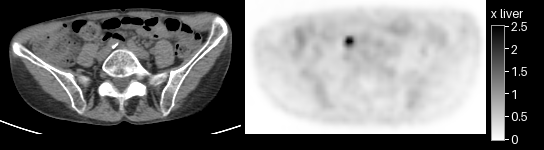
[18F]FDG PET/CT, transverse slice; CT on the left, PET in inverted gray scale on the right.
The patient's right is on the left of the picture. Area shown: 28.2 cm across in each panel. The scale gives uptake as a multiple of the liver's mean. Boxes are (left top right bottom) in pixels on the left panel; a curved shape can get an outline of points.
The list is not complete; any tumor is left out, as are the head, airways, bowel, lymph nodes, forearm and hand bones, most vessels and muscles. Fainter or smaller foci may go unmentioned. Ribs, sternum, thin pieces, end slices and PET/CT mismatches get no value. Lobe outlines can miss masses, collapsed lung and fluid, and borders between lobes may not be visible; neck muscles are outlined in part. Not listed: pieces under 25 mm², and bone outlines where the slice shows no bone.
Lower abdomen, at the iliac crests.
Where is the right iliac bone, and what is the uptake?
Outline 16,41 48,65 72,75 85,102 81,113 72,106 66,90 48,70 13,50; about 0.6 x liver.
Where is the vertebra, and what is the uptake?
At (102 50 148 76) and outline 107,86 112,87 115,92 120,94 126,93 131,86 134,86 139,89 141,94 132,95 124,99 121,107 117,97 103,94; about 0.6 x liver.
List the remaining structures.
Right psoas muscle: (77 44 97 65); about 0.4 x liver
Left psoas muscle: (151 41 173 65); about 0.3 x liver
Left common iliac artery: (128 40 135 44)
Right iliac vein: (98 47 109 59)
Left iliac bone: outline 216,17 225,24 226,33 191,67 177,89 173,105 164,115 161,97 170,73 187,64 206,44; about 0.5 x liver
Right gluteus medius: outline 24,60 46,71 66,93 67,101 62,101 47,91 26,68; about 0.4 x liver
Right common iliac artery: (106 40 117 47)
Left paraspinal muscles: (128 98 158 120); about 0.3 x liver
Left gluteus medius: outline 220,42 224,44 221,53 195,88 186,97 179,99 179,90 192,69; about 0.3 x liver
Left iliacus muscle: (175 52 195 69)
Left iliac vein: (127 43 148 58)
Sacrum: (151 73 166 84) and (80 77 88 83)
Right paraspinal muscles: (87 94 118 120); about 0.4 x liver
There is also increased uptake at (101 38 107 43) (peak above the display maximum of 2.5 x liver), outside the named organs.